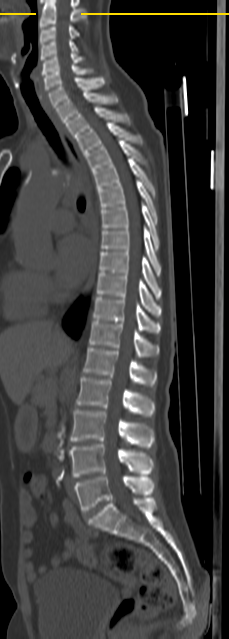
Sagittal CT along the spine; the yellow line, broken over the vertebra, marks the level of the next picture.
The line crosses the C2 vertebral body.
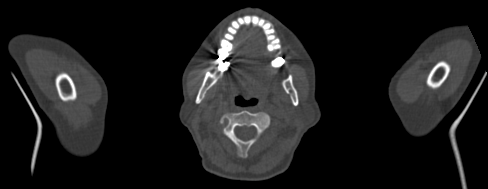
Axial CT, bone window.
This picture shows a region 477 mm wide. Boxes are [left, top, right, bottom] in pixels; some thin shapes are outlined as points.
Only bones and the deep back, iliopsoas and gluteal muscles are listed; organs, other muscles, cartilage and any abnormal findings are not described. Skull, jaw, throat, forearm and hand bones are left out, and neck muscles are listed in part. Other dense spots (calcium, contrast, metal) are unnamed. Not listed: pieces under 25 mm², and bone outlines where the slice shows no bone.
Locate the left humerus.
At [426, 60, 450, 89].
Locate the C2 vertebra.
At [220, 111, 268, 157].
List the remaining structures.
Right humerus: [55, 71, 76, 102]